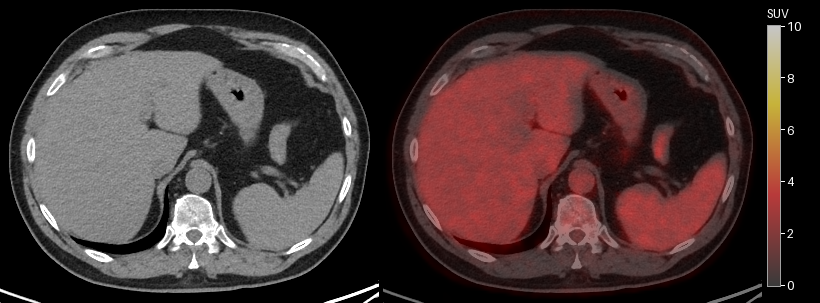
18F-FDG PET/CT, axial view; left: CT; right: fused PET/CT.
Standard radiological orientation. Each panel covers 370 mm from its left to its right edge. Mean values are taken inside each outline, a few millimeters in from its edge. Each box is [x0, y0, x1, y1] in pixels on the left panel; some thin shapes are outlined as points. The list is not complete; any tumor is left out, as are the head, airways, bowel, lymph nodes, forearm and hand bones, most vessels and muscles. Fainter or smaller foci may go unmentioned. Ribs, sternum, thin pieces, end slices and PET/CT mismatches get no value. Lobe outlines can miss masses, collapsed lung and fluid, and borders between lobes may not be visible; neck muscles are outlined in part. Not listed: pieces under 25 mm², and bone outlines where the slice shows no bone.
Level of the lung bases and upper abdomen.
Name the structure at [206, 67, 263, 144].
Stomach, SUVmean 1.5, below the liver.
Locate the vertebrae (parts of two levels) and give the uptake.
At [172, 195, 217, 252] and [189, 257, 197, 267]; SUVmean 1.8.
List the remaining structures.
Right lower lobe: outline 166,196 165,232 151,246 118,253 77,241 126,245 145,238 160,224
Portal and splenic vein: [261, 167, 282, 177] and [287, 179, 296, 186] and [144, 111, 149, 120]
Left ribs: [344, 119, 350, 135] and [339, 176, 350, 201] and [216, 226, 233, 246] and [287, 240, 309, 253]
Right deep back muscles: [120, 249, 188, 275]; SUVmean 0.5
Inferior vena cava: [152, 159, 171, 177]; SUVmean 2.2, similar to the liver
Liver: [35, 50, 220, 243]; SUVmean 2.4
Spleen: [232, 153, 342, 249]; SUVmean 2.6, similar to the liver
Right ribs: [47, 75, 63, 95] and [27, 138, 34, 161] and [41, 206, 57, 229] and [158, 226, 173, 247] and [86, 250, 111, 261]
Left deep back muscles: [199, 251, 271, 274]; SUVmean 0.6
Aorta: [186, 167, 211, 192]; SUVmean 2.2, similar to the liver